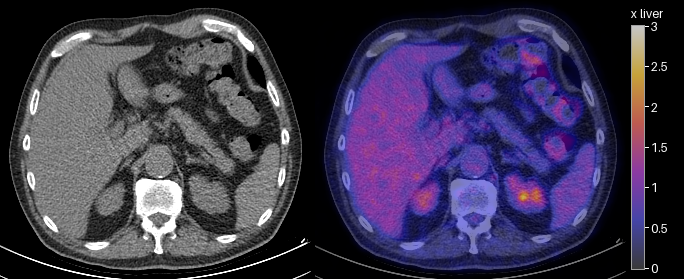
FDG PET/CT, transverse slice; CT on the left, PET fused with CT on the right.
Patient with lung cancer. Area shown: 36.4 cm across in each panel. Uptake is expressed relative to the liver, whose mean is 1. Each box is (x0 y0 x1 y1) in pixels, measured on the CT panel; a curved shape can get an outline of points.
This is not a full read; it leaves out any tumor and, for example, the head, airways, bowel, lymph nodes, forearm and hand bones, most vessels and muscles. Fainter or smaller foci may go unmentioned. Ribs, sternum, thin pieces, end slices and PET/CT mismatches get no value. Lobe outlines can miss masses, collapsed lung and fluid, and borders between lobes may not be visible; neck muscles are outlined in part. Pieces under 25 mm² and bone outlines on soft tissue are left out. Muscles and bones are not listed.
Lower chest and upper abdomen.
On this slice:
- Left adrenal: (184 151 204 164)
- Right adrenal: (119 157 131 170)
- Left kidney: (190 175 228 212); about 1.4 x liver
- Right kidney: (96 184 123 215); about 1.4 x liver
- Liver: (31 44 153 237); mean uptake on this slice 1.1 times the whole liver's mean
- Upper lobe of the left lung: (248 57 264 86)
- Pancreas: outline 170,108 178,108 187,113 212,140 214,147 231,158 233,169 230,174 223,173 209,161 213,156 203,146 188,141 178,122 169,118; about 0.7 x liver
- Spleen: (234 143 278 229); about 0.9 x liver
- Stomach with its contents: (152 83 185 102); about 0.8 x liver
- Aorta: (145 149 172 177); about 0.8 x liver
- IVC: (123 139 140 155)
- Portal or splenic vein: (110 120 123 136) and (199 151 210 160)
On PET there is increased uptake at (205 193 211 199), in or next to the left kidney (up to 2.5 x liver).